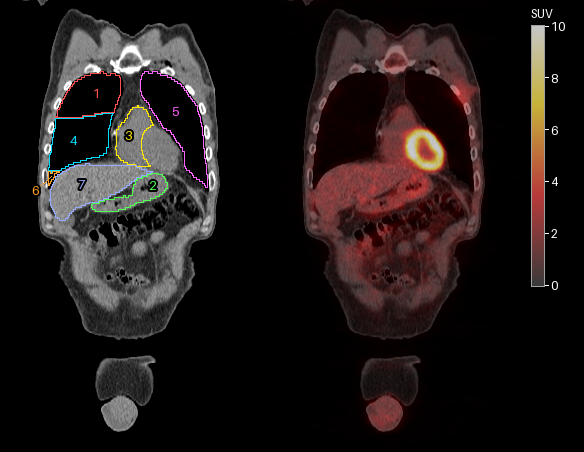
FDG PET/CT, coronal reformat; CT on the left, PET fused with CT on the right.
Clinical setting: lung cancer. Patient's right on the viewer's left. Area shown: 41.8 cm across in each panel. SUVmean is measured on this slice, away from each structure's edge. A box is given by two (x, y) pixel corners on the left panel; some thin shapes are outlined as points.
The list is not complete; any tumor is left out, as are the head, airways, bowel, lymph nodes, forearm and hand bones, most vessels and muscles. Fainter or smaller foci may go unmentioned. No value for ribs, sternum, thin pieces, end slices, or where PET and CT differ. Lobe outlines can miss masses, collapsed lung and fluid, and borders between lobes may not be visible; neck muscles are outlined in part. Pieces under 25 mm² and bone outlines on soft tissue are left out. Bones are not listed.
The plane lies in the front part of the trunk.
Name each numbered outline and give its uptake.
1: right upper lobe, SUVmean 0.4, well below the liver
2: stomach, SUVmean 2.4, above the liver
3: right ventricle, SUVmean 1.8, similar to the liver
4: right middle lobe, SUVmean 0.4, well below the liver
5: left upper lobe, SUVmean 0.4, well below the liver
6: right lower lobe
7: liver, SUVmean 2.0
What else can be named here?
Gallbladder: (65, 214)-(73, 224)
Myocardium: outline (151, 126) (169, 131) (178, 144) (181, 153) (179, 162) (174, 170) (157, 170) (144, 157) (142, 139) (145, 131); SUVmean 8.9, well above the liver
Left ventricle: (149, 133)-(175, 166); SUVmean 5.5, well above the liver
Focal uptake in the chest, left of the midline, next to the left upper lobe and a left rib, at (191, 86)-(201, 104): peak SUV 3.4 in this picture.